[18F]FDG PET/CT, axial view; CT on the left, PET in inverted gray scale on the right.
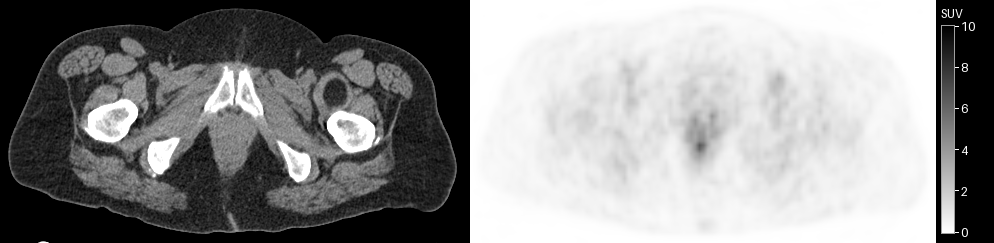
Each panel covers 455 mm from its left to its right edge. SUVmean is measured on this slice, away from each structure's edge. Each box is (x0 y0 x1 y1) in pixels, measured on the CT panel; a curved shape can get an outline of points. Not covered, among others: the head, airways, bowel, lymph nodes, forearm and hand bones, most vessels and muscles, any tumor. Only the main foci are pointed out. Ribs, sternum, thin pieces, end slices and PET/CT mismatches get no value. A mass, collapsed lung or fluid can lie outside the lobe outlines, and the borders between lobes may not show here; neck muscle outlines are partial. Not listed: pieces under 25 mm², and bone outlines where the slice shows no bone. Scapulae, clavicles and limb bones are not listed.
Pelvis.
Structures:
- Right iliac or femoral artery: (153 63 157 70)
- Left gluteus maximus: (270 155 390 211); SUVmean 0.7
- Right gluteus maximus: (73 148 185 210); SUVmean 0.7
- Left iliopsoas: (317 88 322 96)
- Right iliopsoas: (123 74 145 99); SUVmean 1.0
- Left hip bone: (235 69 266 127) and (277 140 309 180); SUVmean 1.4
- Right hip bone: (201 68 234 116) and (147 137 179 174); SUVmean 1.6
Further areas of uptake in the abdomen or pelvis: (226 139 235 152); peak SUV 6.5 in this picture.